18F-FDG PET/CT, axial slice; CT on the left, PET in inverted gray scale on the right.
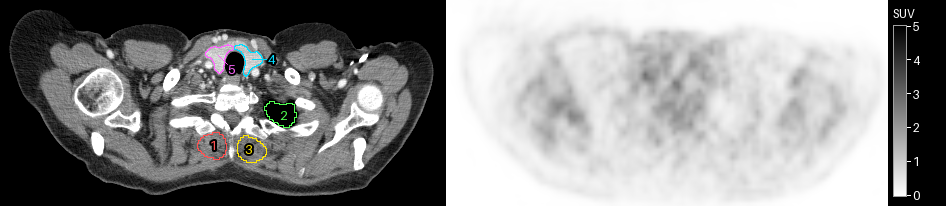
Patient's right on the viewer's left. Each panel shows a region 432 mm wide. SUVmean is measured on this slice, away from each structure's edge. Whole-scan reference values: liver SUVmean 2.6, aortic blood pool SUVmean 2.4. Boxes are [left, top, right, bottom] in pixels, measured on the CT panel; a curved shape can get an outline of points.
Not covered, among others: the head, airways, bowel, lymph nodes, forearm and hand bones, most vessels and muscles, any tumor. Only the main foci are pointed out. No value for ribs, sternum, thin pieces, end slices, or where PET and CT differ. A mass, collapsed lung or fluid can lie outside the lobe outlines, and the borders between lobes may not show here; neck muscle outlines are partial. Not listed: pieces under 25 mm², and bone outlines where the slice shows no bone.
The slice passes through the thoracic inlet.
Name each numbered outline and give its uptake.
1: right paraspinal muscles, mean SUV 1.0
2: upper lobe of the left lung
3: left paraspinal muscles, mean SUV 0.7
4: left lobe of the thyroid, mean SUV 1.7, below the liver
5: right lobe of the thyroid, mean SUV 1.7, below the liver
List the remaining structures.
Left clavicle: [285, 69, 298, 83]
Right clavicle: [164, 69, 178, 90]
Left humerus: [355, 84, 383, 112]
Right humerus: [75, 68, 123, 116]; mean SUV 1.3
Left scapula: outline 354,102 367,111 377,112 376,121 327,145 335,137 333,125 349,115 and [353, 136, 366, 168]; mean SUV 1.1
Right scapula: [103, 109, 139, 130] and [90, 132, 103, 153]; mean SUV 1.5
Vertebrae (parts of three levels): [221, 84, 239, 90] and [215, 94, 248, 111] and [213, 115, 228, 128] and [233, 117, 266, 138] and [197, 121, 213, 134] and [229, 148, 232, 156]; mean SUV 1.7
Right ribs: [172, 94, 215, 105] and [170, 117, 203, 127]
Left ribs: [250, 95, 258, 101] and [297, 98, 314, 108] and [262, 121, 283, 132] and [293, 121, 317, 136]